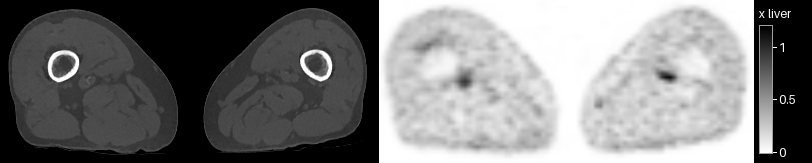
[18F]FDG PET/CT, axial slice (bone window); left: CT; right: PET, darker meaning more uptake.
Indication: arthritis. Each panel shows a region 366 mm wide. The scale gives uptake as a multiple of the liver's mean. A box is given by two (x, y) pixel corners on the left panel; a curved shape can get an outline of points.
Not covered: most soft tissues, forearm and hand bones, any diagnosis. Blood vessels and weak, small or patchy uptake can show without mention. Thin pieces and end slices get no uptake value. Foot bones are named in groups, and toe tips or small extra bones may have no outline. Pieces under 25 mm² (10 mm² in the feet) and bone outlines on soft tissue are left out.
Thighs.
The left femur is at (300, 47)-(332, 80), mean uptake 0.1 times the liver's. Right femur, (46, 49)-(79, 82), mean uptake 0.1 times the liver's.